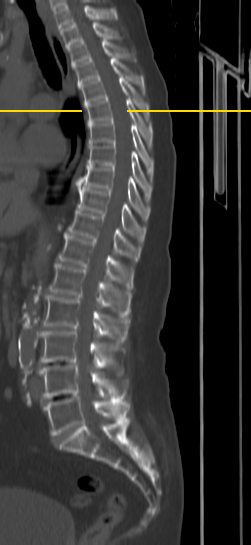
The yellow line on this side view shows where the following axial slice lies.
Level: T6.
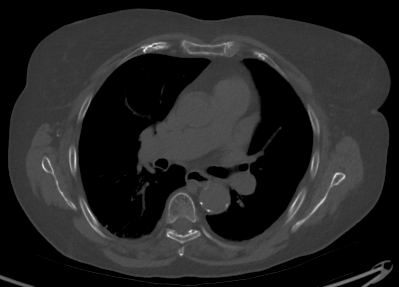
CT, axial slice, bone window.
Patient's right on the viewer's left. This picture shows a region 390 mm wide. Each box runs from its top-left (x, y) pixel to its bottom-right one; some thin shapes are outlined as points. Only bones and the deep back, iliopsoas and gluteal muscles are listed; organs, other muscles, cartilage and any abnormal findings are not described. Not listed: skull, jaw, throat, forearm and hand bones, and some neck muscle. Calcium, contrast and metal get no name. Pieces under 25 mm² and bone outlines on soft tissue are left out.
| Structure | Location |
|---|---|
| part of T5 | (179, 246) to (183, 255) |
| T6 vertebra | (167, 192) to (196, 223) and (165, 230) to (200, 242) |
| left 3rd rib | (269, 60) to (287, 78) |
| left 4th rib | (309, 108) to (319, 136) |
| left 5th rib | (310, 154) to (318, 178) |
| left 6th rib | (283, 191) to (304, 224) |
| left 7th rib | (201, 227) to (224, 245) |
| right 3rd rib | (118, 50) to (138, 64) |
| right 4th rib | (77, 96) to (90, 122) |
| right 5th rib | (69, 147) to (76, 177) |
| right 6th rib | (80, 199) to (108, 238) |
| sternum | (185, 42) to (226, 55) |
| left scapula | outline (337, 172) (344, 174) (344, 178) (328, 191) (324, 201) (316, 210) (293, 230) (296, 222) (306, 216) (323, 197) (333, 175) |
| right scapula | (42, 157) to (75, 208) |
| left deep back muscles | (187, 239) to (218, 256) |
| right deep back muscles | (147, 240) to (176, 258) |